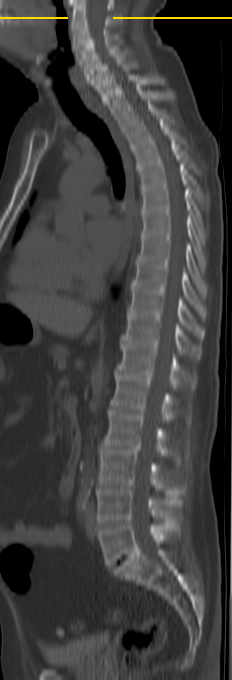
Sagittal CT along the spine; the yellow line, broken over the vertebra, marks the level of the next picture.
The line crosses the C2 vertebral body.
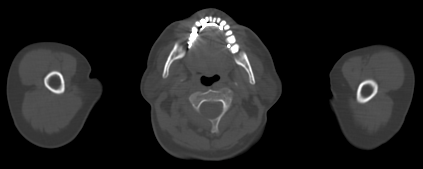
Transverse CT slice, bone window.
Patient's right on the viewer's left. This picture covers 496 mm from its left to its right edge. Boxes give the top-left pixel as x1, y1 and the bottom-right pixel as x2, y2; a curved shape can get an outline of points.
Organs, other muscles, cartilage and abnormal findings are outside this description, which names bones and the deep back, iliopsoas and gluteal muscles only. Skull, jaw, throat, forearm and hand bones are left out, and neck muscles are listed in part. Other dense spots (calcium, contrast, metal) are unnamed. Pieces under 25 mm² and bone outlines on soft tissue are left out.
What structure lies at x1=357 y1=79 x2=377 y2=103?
Left humerus.
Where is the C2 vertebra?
Outline 223,88 229,89 233,98 217,123 216,133 211,131 210,120 223,111 222,102 205,100 197,111 189,97 193,93 218,91.
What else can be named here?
Right humerus: x1=44 y1=70 x2=64 y2=94